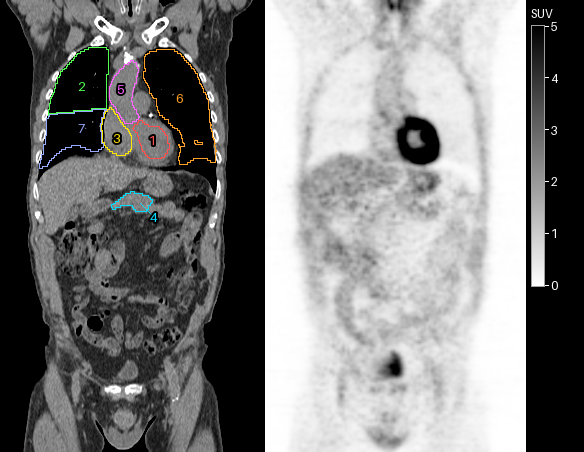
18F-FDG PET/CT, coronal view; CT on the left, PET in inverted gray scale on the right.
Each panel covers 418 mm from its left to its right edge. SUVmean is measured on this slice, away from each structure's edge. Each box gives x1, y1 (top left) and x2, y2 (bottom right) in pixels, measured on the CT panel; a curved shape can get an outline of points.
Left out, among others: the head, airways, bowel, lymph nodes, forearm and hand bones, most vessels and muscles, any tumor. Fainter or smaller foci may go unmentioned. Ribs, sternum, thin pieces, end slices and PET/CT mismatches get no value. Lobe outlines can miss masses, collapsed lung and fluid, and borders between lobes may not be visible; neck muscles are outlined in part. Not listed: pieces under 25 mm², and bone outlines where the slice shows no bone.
The plane lies in the middle of the trunk.
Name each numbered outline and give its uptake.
1: left ventricle, above SUV 5, the top of the scale
2: right upper lobe, SUVmean 0.4, well below the liver
3: right atrium, SUVmean 1.3, below the liver
4: pancreas, SUVmean 1.5, below the liver
5: aorta, SUVmean 1.4, below the liver
6: left upper lobe, SUVmean 0.4, well below the liver
7: right middle lobe, SUVmean 0.4, well below the liver
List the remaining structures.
Urinary bladder: x1=118 y1=362 x2=137 y2=380; peak above SUV 5, the top of the scale
Gallbladder: x1=64 y1=206 x2=77 y2=222; SUVmean 1.2, below the liver
Liver: x1=39 y1=158 x2=150 y2=233; SUVmean 1.9
Left lower lobe: outline 194,159 206,159 210,163 215,163 214,190 207,176 201,172 186,170 185,168 163,170 168,167 187,165; SUVmean 0.2, well below the liver
Right lower lobe: outline 72,146 79,146 94,153 91,155 74,153 57,160 39,175 39,169 47,167 57,154
Stomach: x1=142 y1=171 x2=172 y2=196 and x1=83 y1=201 x2=106 y2=217; SUVmean 2.3, above the liver
Left thyroid lobe: x1=128 y1=17 x2=137 y2=27
Myocardium: outline 143,118 161,120 170,129 175,149 169,162 156,166 155,164 146,164 137,157 132,129 136,133 141,151 147,158 164,158 170,149 168,135 165,131 159,125 145,123; above SUV 5, the top of the scale
Left external iliac or femoral artery: x1=163 y1=358 x2=177 y2=391; SUVmean 1.5, below the liver
Right femoral artery: x1=72 y1=371 x2=78 y2=395
Left femoral vein: x1=162 y1=377 x2=164 y2=387
Inferior vena cava: x1=109 y1=156 x2=120 y2=164
Pulmonary artery: x1=134 y1=92 x2=150 y2=112; SUVmean 1.2, below the liver
Left iliopsoas: x1=184 y1=354 x2=190 y2=367
Left pubic bone near the pubic tubercle: x1=125 y1=384 x2=141 y2=393
Right pubic bone near the pubic tubercle: x1=104 y1=384 x2=120 y2=393
Left clavicle: x1=142 y1=17 x2=167 y2=44; SUVmean 0.6
Right clavicle: x1=95 y1=15 x2=121 y2=42; SUVmean 0.8
Right ribs: x1=90 y1=36 x2=103 y2=46 and x1=68 y1=53 x2=75 y2=59 and x1=52 y1=71 x2=58 y2=80 and x1=45 y1=90 x2=51 y2=98 and x1=41 y1=111 x2=47 y2=119 and x1=40 y1=129 x2=44 y2=140 and x1=36 y1=150 x2=40 y2=162 and x1=33 y1=184 x2=37 y2=198 and x1=35 y1=212 x2=38 y2=217
Left ribs: x1=159 y1=38 x2=174 y2=46 and x1=184 y1=54 x2=191 y2=61 and x1=199 y1=73 x2=205 y2=82 and x1=208 y1=92 x2=212 y2=100 and x1=210 y1=113 x2=215 y2=121 and x1=212 y1=129 x2=217 y2=142 and x1=215 y1=150 x2=220 y2=162 and x1=215 y1=180 x2=219 y2=196
There is a focus of increased uptake in the lower neck, near the midline (peak above SUV 5, the top of the scale), at x1=116 y1=0 x2=144 y2=16. There is a focus of increased uptake in the lower neck or upper chest, left of the midline, next to the left thyroid lobe (peak SUV 2.6 in this picture), at x1=139 y1=19 x2=141 y2=22.